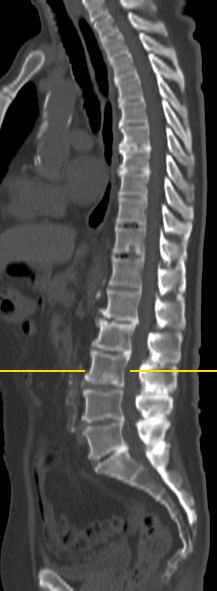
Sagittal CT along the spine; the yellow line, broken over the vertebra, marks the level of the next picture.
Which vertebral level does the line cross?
The slice is at L3.
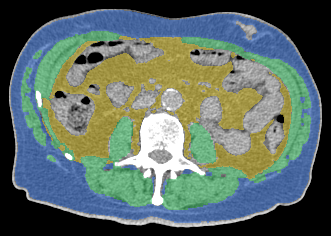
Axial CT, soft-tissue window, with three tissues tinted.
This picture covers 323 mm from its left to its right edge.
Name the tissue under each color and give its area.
Green: skeletal muscle, 113 cm²
Yellow: visceral fat, 120 cm²
Blue: subcutaneous fat, 169 cm²